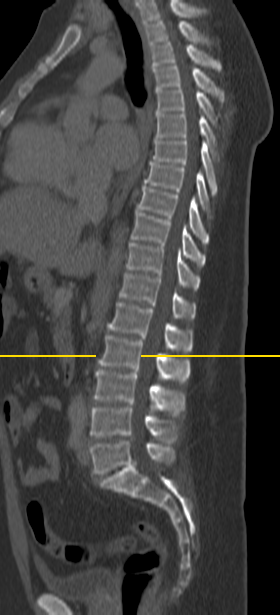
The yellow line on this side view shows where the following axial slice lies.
Level: L2.
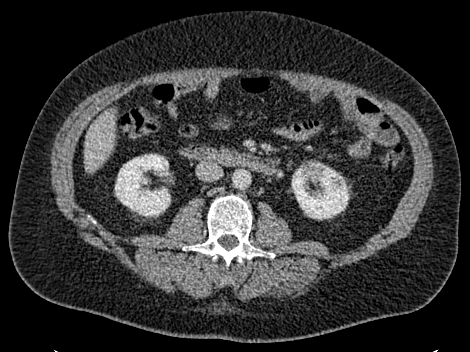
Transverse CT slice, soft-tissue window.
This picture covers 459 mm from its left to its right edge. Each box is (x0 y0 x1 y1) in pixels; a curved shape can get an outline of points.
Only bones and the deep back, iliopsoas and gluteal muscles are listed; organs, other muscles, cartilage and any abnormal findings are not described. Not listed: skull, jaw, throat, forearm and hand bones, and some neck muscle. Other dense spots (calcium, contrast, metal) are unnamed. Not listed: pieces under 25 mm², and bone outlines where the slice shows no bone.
L2 vertebra at outline 228,196 241,199 250,211 248,244 270,252 273,258 252,256 248,259 235,254 226,265 222,254 183,250 185,246 202,245 208,241 209,208 214,200. Left deep back muscles: (234 255 313 297). Right deep back muscles at (139 254 221 294). Left psoas: (254 204 289 245). Right psoas: (168 201 201 242).